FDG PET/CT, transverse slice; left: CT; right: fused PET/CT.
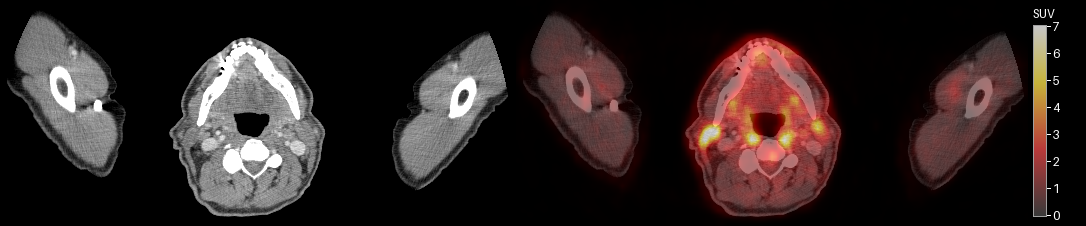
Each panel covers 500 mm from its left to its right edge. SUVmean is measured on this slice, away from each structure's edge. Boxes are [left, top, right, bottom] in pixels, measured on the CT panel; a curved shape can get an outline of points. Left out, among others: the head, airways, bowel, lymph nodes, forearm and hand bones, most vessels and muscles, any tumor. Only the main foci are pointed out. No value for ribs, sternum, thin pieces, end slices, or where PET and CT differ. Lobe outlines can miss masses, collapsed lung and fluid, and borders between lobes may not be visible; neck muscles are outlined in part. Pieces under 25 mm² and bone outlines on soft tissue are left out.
Level of the middle cervical spine.
| Structure | Location | Uptake |
|---|---|---|
| left humerus | [449, 77, 475, 118] | SUVmean 0.7 |
| right humerus | [50, 65, 75, 112] | SUVmean 0.9 |
| cervical vertebrae (parts of two levels) | [243, 139, 263, 152] and [241, 147, 268, 160] and [223, 150, 251, 175] and [254, 155, 280, 177] | - |
There is a focus of increased uptake at the level of the middle of the neck, far right of the midline (peak above SUV 7, the top of the scale), at [182, 123, 205, 150]. Focal uptake at the level of the middle of the neck, left of the midline, in front of the spine, at [262, 94, 287, 150]: peak above SUV 7, the top of the scale. A focus of increased uptake lies at the level of the middle of the neck, right of the midline, next to the spine, at [224, 105, 245, 146]; peak above SUV 7, the top of the scale. There is a focus of increased uptake at the level of the middle of the neck, far left of the midline (peak SUV 5.6 in this picture), at [294, 117, 310, 136]. A focus of increased uptake lies at the level of the middle of the neck, right of the midline, in front of the spine, at [212, 94, 223, 116]; peak SUV 4.2 in this picture. A focus of increased uptake lies at the level of the middle of the neck, over 4 cm in front of the spine, near the midline, at [237, 47, 251, 65]; peak SUV 3.6 in this picture.